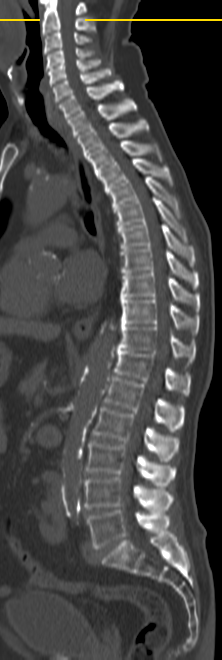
Sagittal CT along the spine; the yellow line, broken over the vertebra, marks the level of the next picture.
The slice is at C2.
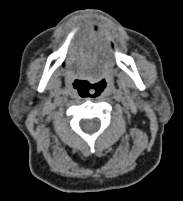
Axial CT, soft-tissue window.
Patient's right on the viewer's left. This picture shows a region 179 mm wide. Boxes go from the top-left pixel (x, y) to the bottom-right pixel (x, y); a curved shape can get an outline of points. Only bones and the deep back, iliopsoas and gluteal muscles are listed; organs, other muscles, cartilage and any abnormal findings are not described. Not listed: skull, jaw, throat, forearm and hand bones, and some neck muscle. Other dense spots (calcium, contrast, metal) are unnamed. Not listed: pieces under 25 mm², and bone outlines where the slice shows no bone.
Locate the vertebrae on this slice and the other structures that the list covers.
C2 at (67, 102) to (110, 150).